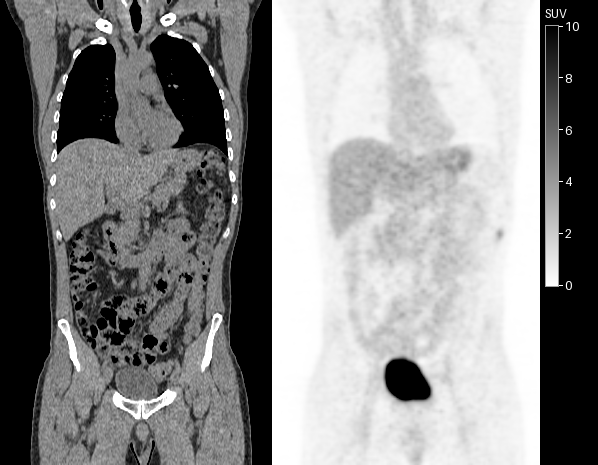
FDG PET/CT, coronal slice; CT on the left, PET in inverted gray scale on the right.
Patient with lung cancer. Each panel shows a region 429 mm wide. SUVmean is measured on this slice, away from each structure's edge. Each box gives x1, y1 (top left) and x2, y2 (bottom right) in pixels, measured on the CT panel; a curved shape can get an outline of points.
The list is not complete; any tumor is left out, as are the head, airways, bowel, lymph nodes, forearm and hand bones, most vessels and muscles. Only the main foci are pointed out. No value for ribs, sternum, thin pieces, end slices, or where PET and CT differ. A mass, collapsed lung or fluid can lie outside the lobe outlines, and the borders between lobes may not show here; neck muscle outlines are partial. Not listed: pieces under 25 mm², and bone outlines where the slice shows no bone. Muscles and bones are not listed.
The plane lies in the middle of the trunk.
On this slice:
Bladder: x1=115 y1=369 x2=157 y2=400; peak above the display maximum of SUV 10
Liver: x1=55 y1=139 x2=176 y2=241; mean SUV 3.0
Lower lobe of the left lung: x1=174 y1=131 x2=227 y2=155; mean SUV 0.4, well below the liver
Lower lobe of the right lung: x1=81 y1=133 x2=117 y2=141 and x1=57 y1=148 x2=60 y2=153
Middle lobe of the right lung: x1=57 y1=101 x2=116 y2=147; mean SUV 0.4, well below the liver
Upper lobe of the left lung: x1=151 y1=36 x2=224 y2=138; mean SUV 0.5, well below the liver
Upper lobe of the right lung: x1=61 y1=45 x2=115 y2=108; mean SUV 0.5, well below the liver
Pancreas: x1=151 y1=172 x2=185 y2=205 and x1=120 y1=210 x2=138 y2=243; mean SUV 2.5, below the liver
Stomach with its contents: x1=170 y1=150 x2=201 y2=171; mean SUV 3.6, above the liver
Left lobe of the thyroid: x1=140 y1=6 x2=150 y2=33; mean SUV 1.9, below the liver
Right lobe of the thyroid: x1=118 y1=6 x2=133 y2=33; mean SUV 2.0, below the liver
Heart muscle: outline 165,112 169,112 178,118 178,121 182,124 182,134 177,143 171,147 154,149 148,145 145,138 146,133 150,140 154,142 171,141 176,134 177,127 165,117; mean SUV 1.7, below the liver
Left atrium: x1=142 y1=109 x2=161 y2=130; mean SUV 2.1, below the liver
Right atrium: x1=114 y1=105 x2=141 y2=145; mean SUV 1.9, below the liver
Left ventricle: x1=147 y1=116 x2=176 y2=141; mean SUV 2.1, below the liver
Aorta: x1=123 y1=52 x2=152 y2=111 and x1=139 y1=264 x2=150 y2=286; mean SUV 2.0, below the liver
Left external iliac artery: x1=175 y1=360 x2=180 y2=372
Right external iliac artery: x1=102 y1=360 x2=106 y2=370
Left external iliac or femoral vein: x1=170 y1=369 x2=178 y2=383
Right external iliac or femoral vein: x1=104 y1=367 x2=112 y2=385; mean SUV 2.0, below the liver
IVC: x1=123 y1=144 x2=138 y2=155 and x1=121 y1=212 x2=126 y2=218; mean SUV 2.2, below the liver
Portal or splenic vein: x1=106 y1=189 x2=119 y2=201 and x1=157 y1=204 x2=161 y2=211
Pulmonary artery: x1=139 y1=73 x2=159 y2=93; mean SUV 2.3, below the liver
On PET there is increased uptake at x1=111 y1=356 x2=158 y2=402, in or next to the bladder (peak above the display maximum of SUV 10).